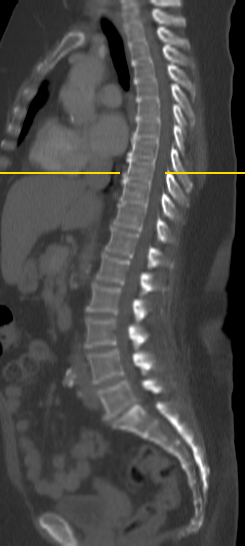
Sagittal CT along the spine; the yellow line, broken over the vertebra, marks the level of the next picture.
Level: T9.
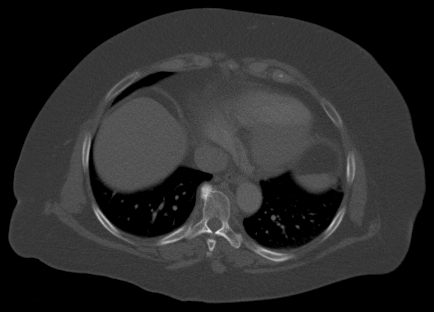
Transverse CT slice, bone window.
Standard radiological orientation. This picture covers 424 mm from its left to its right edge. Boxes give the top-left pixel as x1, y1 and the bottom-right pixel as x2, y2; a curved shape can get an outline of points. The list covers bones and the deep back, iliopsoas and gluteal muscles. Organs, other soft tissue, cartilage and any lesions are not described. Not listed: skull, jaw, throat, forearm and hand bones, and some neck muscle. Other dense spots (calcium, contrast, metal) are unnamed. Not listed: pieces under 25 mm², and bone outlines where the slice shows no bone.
Structures:
Part of T8: x1=206 y1=238 x2=215 y2=249
T9 vertebra: outline 210,186 224,193 229,200 227,225 238,238 236,248 216,233 222,221 215,216 205,223 212,233 202,231 186,237 203,217 205,200 202,191
Left 6th rib: x1=322 y1=101 x2=341 y2=126
Left 7th rib: x1=347 y1=153 x2=355 y2=185
Left 8th rib: x1=322 y1=209 x2=344 y2=240
Left 9th rib: outline 238,233 246,241 263,249 276,254 292,256 282,260 268,259 248,248
Right 6th rib: x1=105 y1=75 x2=133 y2=100
Right 7th rib: x1=82 y1=135 x2=90 y2=169
Right 8th rib: x1=94 y1=206 x2=133 y2=243
Right 9th rib: x1=157 y1=221 x2=193 y2=243
Left deep back muscles: x1=216 y1=240 x2=252 y2=263
Right deep back muscles: x1=163 y1=238 x2=205 y2=257